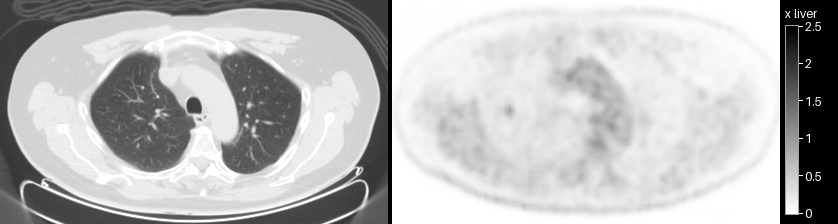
[18F]FDG PET/CT, axial slice (lung window); left: CT; right: PET, darker meaning more uptake.
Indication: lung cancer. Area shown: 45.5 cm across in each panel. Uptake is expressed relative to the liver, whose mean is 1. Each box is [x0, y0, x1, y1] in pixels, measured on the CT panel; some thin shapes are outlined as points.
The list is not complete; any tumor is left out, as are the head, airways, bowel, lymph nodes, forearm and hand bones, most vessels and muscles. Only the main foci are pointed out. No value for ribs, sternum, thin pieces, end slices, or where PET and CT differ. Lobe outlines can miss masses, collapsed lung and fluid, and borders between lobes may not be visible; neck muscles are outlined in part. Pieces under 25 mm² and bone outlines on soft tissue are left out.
The slice passes through the chest.
| Structure | Location | Uptake |
|---|---|---|
| left upper lobe | [211, 51, 301, 173] | mean uptake 0.2 times the liver's |
| right upper lobe | [90, 52, 194, 172] | mean uptake 0.3 times the liver's |
| aorta | [184, 67, 237, 139] | mean uptake 0.7 times the liver's |
| left deep back muscles | [206, 177, 229, 193] | mean uptake 0.4 times the liver's |
| right deep back muscles | [171, 176, 197, 193] | mean uptake 0.4 times the liver's |
| left scapula | outline 328,113 332,113 334,118 328,125 316,151 297,169 292,180 270,185 277,179 291,174 312,154 323,135 325,117 | - |
| right scapula | outline 59,124 64,124 68,128 73,146 80,156 102,173 125,175 130,183 123,177 114,177 103,183 99,182 96,170 75,153 69,137 58,130 | - |
| sternum | [159, 31, 218, 47] | - |
| vertebrae (parts of two levels) | [190, 129, 217, 158] and [170, 164, 197, 182] and [206, 164, 233, 183] | mean uptake 0.8 times the liver's |
| right ribs | [98, 60, 116, 81] and [80, 104, 86, 118] and [87, 128, 101, 148] and outline 187,156 189,159 187,164 165,178 139,178 126,174 122,170 124,167 143,173 159,173 175,168 | - |
| left ribs | [261, 55, 282, 72] and [302, 88, 309, 103] and [300, 112, 308, 132] and outline 292,146 296,147 295,151 284,166 266,176 275,169 274,165 and [216, 155, 234, 176] | - |